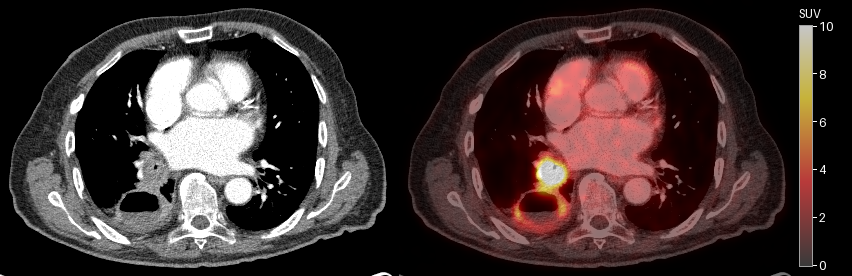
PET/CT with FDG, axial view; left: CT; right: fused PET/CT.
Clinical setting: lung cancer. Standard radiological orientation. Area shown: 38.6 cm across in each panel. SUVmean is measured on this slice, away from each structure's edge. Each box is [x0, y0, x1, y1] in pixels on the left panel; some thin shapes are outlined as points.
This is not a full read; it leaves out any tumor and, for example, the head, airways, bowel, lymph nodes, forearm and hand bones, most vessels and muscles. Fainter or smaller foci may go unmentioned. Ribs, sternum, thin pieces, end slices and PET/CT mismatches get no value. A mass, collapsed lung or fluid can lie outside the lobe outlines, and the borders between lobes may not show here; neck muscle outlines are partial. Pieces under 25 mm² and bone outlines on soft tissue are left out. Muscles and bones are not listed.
The slice passes through the chest.
The left lower lobe is at [226, 140, 316, 231], SUVmean about 0.9. The right lower lobe is at [81, 150, 131, 207], SUVmean about 0.7. Right middle lobe [75, 50, 161, 163]: SUVmean about 0.7. Left upper lobe, outline 252,33 296,56 318,96 316,140 286,140 261,159 255,159 254,153 262,145 268,129 268,96 262,78 249,63 251,50 209,46 215,41 242,38, SUVmean about 0.5. Left atrium [163, 118, 250, 169]: SUVmean about 2.4. Right atrium, [146, 63, 188, 123], SUVmean about 3.0. Aorta, [186, 83, 224, 111] and [225, 178, 251, 205], SUVmean about 2.3. The junction of the right ventricular outflow tract and the main pulmonary artery is at [205, 58, 251, 99], SUVmean about 3.1.
An area of increased uptake lies in the chest, right of the midline, next to the right lower lobe, covering [134, 151, 172, 218]; peak over SUV 10, where the scale ends. Focal uptake in the chest, right of the midline, at [113, 202, 143, 230]: peak SUV 6.1 in this picture.